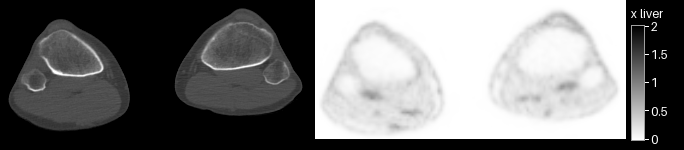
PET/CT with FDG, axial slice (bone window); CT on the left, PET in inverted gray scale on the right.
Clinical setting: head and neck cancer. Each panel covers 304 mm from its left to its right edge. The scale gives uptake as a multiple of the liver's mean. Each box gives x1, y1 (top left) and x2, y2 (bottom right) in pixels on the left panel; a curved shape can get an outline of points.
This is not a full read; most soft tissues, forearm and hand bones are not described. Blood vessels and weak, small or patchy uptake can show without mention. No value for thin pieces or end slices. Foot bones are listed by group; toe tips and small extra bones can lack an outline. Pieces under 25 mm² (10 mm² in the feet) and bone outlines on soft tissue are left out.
Lower legs.
Left fibula, x1=264 y1=62 x2=288 y2=85, about 0.1 x liver. Right fibula x1=22 y1=71 x2=45 y2=92: about 0.1 x liver. Left tibia, x1=200 y1=22 x2=273 y2=71, about 0.1 x liver. Right tibia, x1=38 y1=30 x2=104 y2=78, about 0.1 x liver.